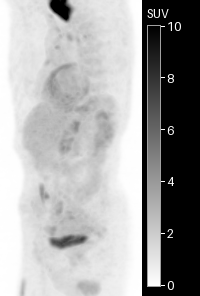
MIP of an FDG PET scan, seen from 60° left of the front (left anterior oblique), shoulders to thighs, in inverted gray scale.
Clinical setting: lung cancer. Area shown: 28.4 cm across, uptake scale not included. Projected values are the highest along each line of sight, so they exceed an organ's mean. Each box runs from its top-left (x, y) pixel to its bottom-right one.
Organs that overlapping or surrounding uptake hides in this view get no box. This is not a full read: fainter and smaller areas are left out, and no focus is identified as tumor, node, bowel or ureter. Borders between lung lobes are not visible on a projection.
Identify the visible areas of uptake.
Heart (32, 44) to (91, 119): peak SUV 4.4 in this picture. Spleen (96, 93) to (120, 126): projected value about SUV 1.9. Left kidney, (87, 109) to (117, 152), peak SUV 4.0 in this picture. Right kidney (54, 119) to (83, 162): peak SUV 4.6 in this picture. The urinary bladder is at (45, 229) to (90, 252), peak SUV 7.7 in this picture.
Increased uptake in the chest, near the midline covers (47, 0) to (75, 23) (peak above SUV 10, the top of the scale).